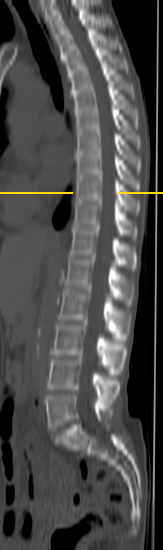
Sagittal CT along the spine; the yellow line, broken over the vertebra, marks the level of the next picture.
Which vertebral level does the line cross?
The slice is at T10.
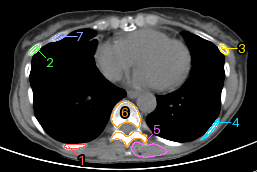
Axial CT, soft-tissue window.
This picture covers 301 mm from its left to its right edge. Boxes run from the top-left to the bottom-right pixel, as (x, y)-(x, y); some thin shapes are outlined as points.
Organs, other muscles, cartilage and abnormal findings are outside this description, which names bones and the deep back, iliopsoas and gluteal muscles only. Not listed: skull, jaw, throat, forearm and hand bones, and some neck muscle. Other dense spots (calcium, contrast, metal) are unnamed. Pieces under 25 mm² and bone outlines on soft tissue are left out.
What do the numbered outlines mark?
1: right 10th rib
2: right 6th rib
3: left 6th rib
4: left 9th rib
5: left deep back muscles
6: T10 vertebra
7: right 5th rib
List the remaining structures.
Left 5th rib: (196, 32)-(213, 40)
Left 7th rib: (224, 63)-(228, 75)
Left 8th rib: (221, 89)-(225, 103)
Left 10th rib: (156, 137)-(180, 145)
Right 7th rib: (25, 64)-(30, 77)
Right 8th rib: (29, 89)-(32, 103)
Right 9th rib: (32, 117)-(44, 134)
Sternum: (124, 24)-(134, 30)
Right deep back muscles: (89, 142)-(123, 158)